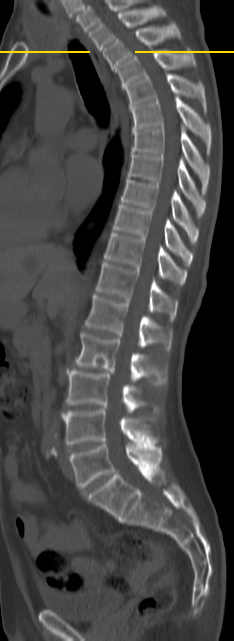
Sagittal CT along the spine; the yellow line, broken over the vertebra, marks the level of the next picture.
Level: T3.
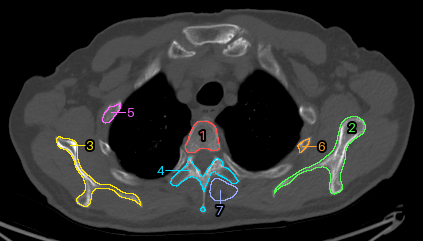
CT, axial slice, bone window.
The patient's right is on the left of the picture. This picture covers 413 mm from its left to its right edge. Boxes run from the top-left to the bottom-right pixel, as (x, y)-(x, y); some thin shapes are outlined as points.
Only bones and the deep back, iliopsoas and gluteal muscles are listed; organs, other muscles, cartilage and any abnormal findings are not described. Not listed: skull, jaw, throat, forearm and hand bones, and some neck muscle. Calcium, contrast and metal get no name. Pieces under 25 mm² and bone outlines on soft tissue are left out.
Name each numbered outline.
1: T3 vertebra
2: left scapula
3: right scapula
4: T4 vertebra
5: right 2nd rib
6: left 3rd rib
7: left deep back muscles
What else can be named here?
Left 1st rib: outline (261, 45) (276, 64) (286, 86) (263, 69) (258, 53) (258, 47)
Left 2nd rib: (299, 108)-(314, 124)
Left 4th rib: outline (222, 153) (247, 173) (284, 165) (288, 165) (289, 168) (276, 177) (239, 177) (226, 164)
Right 1st rib: (134, 64)-(157, 88)
Right 3rd rib: (100, 142)-(110, 155)
Right 4th rib: (113, 170)-(137, 184) and (174, 150)-(185, 170)
Sternum: (183, 24)-(240, 45)
Left clavicle: (223, 36)-(249, 56)
Right clavicle: (166, 39)-(195, 58)
Right deep back muscles: (169, 178)-(199, 203)